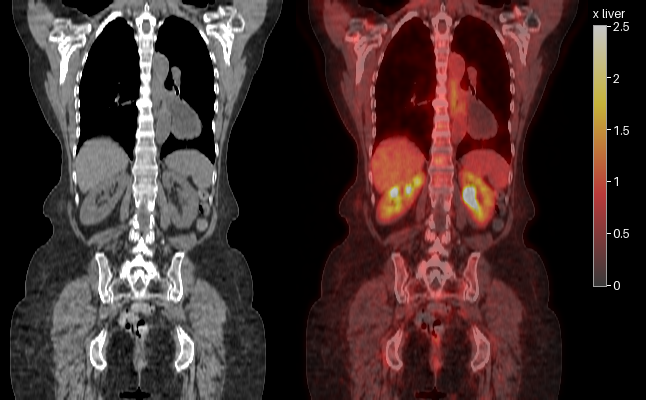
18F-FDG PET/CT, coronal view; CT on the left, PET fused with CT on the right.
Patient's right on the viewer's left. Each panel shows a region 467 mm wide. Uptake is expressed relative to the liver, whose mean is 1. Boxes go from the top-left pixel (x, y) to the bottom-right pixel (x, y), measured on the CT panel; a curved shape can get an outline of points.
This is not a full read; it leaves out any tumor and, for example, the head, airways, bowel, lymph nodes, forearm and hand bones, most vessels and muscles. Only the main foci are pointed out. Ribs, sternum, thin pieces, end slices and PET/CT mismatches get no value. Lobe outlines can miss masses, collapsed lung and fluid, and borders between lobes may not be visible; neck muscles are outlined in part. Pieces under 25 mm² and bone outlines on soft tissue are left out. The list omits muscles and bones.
The plane lies in the back part of the trunk.
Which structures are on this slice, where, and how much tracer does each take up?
The left kidney is at (162, 172) to (197, 227), mean uptake 1.2 times the liver's. The right kidney is at (81, 172) to (128, 224), mean uptake 1.3 times the liver's. The liver is at (77, 137) to (127, 193), mean uptake on this slice 1.0 times the whole liver's mean. The left lower lobe is at outline (181, 72) (183, 77) (188, 78) (189, 81) (198, 81) (199, 84) (206, 84) (213, 91) (213, 115) (210, 122) (214, 150) (213, 161) (205, 152) (195, 149) (194, 146) (181, 146) (180, 149) (166, 152) (161, 158) (162, 147) (171, 134) (176, 141) (194, 141) (195, 137) (201, 136) (202, 122) (198, 112) (192, 108) (186, 99) (181, 99) (176, 90) (176, 87) (178, 91) (181, 86) and (165, 53) to (178, 65) and (165, 72) to (173, 86), mean uptake 0.3 times the liver's. Right lower lobe, (77, 59) to (140, 158), mean uptake 0.3 times the liver's. Left upper lobe, (156, 16) to (213, 90), mean uptake 0.2 times the liver's. Right upper lobe, (81, 19) to (137, 86), mean uptake 0.3 times the liver's. Spleen (165, 150) to (211, 186): mean uptake 0.8 times the liver's. Aorta (156, 103) to (170, 143) and (152, 53) to (168, 83): mean uptake 0.8 times the liver's. The pulmonary artery is at (174, 69) to (179, 83).
On PET there is increased uptake at (167, 187) to (182, 211), in or next to the left kidney (peak above 2.5 times the liver's mean, the top of the scale). On PET there is increased uptake at (94, 187) to (101, 196) and (110, 184) to (115, 193), in or next to the right kidney (highest among them: peak above 2.5 times the liver's mean, the top of the scale).